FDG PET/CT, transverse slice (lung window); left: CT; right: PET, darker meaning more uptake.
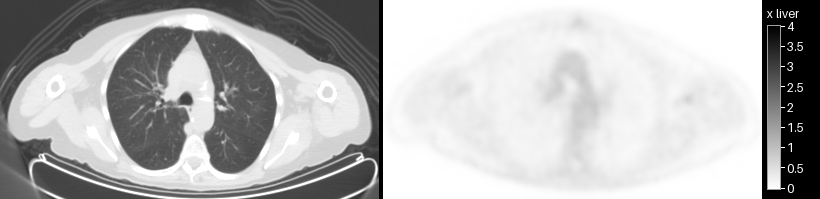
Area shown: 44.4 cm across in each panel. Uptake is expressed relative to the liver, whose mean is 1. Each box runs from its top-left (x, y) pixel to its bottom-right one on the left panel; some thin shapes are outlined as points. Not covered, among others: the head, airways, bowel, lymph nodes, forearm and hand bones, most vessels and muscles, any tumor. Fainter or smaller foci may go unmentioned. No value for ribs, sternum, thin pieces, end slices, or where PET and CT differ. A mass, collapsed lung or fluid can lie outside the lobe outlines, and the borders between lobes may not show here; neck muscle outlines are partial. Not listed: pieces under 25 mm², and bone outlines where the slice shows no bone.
Thoracic level.
Outlined structures:
Left lower lobe: (203, 122) to (265, 172); mean uptake 0.2 times the liver's
Right lower lobe: (126, 109) to (188, 170); mean uptake 0.2 times the liver's
Left upper lobe: (194, 31) to (275, 139); mean uptake 0.2 times the liver's
Right upper lobe: (107, 27) to (192, 152); mean uptake 0.2 times the liver's
Aorta: (176, 53) to (206, 84) and (192, 102) to (212, 130); mean uptake 0.7 times the liver's
Left deep back muscles: (196, 173) to (214, 183)
Right deep back muscles: (172, 171) to (188, 181)
Left humerus: (317, 81) to (335, 101); mean uptake 0.3 times the liver's
Right humerus: (47, 75) to (64, 96); mean uptake 0.3 times the liver's
Left scapula: (265, 132) to (298, 167)
Right scapula: (88, 126) to (115, 158)
Sternum: (186, 15) to (207, 29)
Vertebrae (parts of two levels): (183, 136) to (206, 158) and (183, 163) to (190, 169) and (197, 164) to (204, 170) and (186, 169) to (199, 178); mean uptake 0.6 times the liver's
Right ribs: (154, 19) to (166, 25) and (116, 36) to (136, 58) and (102, 80) to (106, 94) and (103, 107) to (108, 120) and (111, 132) to (119, 150) and outline (181, 156) (183, 157) (183, 163) (171, 173) (150, 175) (134, 169) (134, 167) (138, 167) (147, 171) (162, 171) (174, 166) (180, 160)
Left ribs: (237, 37) to (253, 53) and (270, 74) to (278, 86) and (277, 95) to (281, 105) and (274, 115) to (279, 127) and (259, 144) to (268, 159) and (205, 158) to (237, 179)